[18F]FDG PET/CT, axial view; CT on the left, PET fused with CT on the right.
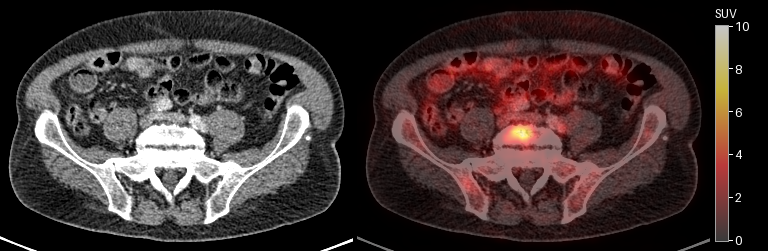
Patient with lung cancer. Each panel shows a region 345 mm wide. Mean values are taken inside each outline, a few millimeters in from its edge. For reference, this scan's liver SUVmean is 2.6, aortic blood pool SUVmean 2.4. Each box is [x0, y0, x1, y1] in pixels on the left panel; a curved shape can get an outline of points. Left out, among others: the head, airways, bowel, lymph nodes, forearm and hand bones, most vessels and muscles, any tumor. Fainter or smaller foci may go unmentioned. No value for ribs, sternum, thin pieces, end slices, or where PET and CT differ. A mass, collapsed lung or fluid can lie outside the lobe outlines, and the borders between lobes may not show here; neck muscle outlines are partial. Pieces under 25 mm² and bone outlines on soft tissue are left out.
The slice passes through the pelvis.
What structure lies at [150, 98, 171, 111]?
Right iliac artery.
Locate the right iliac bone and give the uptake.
Outline 44,109 56,114 66,143 84,160 102,164 113,158 114,176 131,197 129,219 109,210 106,191 91,171 38,139 35,126; mean SUV 1.7.
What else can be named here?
Right common iliac vein: [140, 114, 157, 126]
Right psoas muscle: [104, 109, 136, 140]; mean SUV 0.9
Right gluteus medius: [41, 147, 103, 199]; mean SUV 0.5
Left gluteus medius: [235, 140, 306, 203]; mean SUV 0.6
Left paraspinal muscles: [175, 191, 202, 223]; mean SUV 0.8
Right paraspinal muscles: [134, 191, 163, 223]; mean SUV 0.8
Right iliacus muscle: [72, 143, 106, 160]
Left iliac artery: [189, 115, 206, 133]
Left iliacus muscle: outline 281,121 279,140 270,153 248,163 238,162 232,157 237,152 265,143; mean SUV 0.8
Sacrum: [114, 147, 229, 202]; mean SUV 1.5
Left psoas muscle: [206, 111, 242, 146]; mean SUV 1.0
Vertebra: [137, 124, 203, 143]; overlapped by the focus
Left iliac vein: [166, 112, 186, 123]
Left iliac bone: outline 292,104 302,106 308,115 302,137 246,177 229,200 225,214 204,222 206,201 217,190 230,163 249,168 270,154 280,140 287,109; mean SUV 1.6
A focus of increased uptake lies in the spine, at [150, 124, 176, 142]; SUV up to 8.7 here.